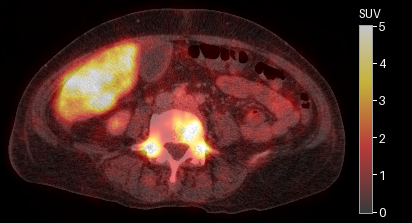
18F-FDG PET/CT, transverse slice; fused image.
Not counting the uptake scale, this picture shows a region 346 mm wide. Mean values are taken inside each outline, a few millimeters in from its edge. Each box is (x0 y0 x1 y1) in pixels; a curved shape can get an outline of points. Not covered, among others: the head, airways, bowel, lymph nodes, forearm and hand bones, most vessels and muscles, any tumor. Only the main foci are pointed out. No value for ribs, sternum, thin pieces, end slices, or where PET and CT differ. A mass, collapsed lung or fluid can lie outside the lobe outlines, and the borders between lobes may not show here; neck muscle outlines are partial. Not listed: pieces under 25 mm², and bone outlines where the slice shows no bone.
Abdomen.
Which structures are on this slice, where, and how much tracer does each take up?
Structures:
Gallbladder: (139 43 172 81); SUVmean 0.6
Right kidney: (105 109 130 136); SUVmean 2.2
Liver: (59 43 141 119); SUVmean 3.0
Left common iliac artery: (196 94 204 104)
Right common iliac artery: (173 88 184 98)
Left common iliac vein: (176 95 197 108)
Right common iliac vein: (156 92 174 107)
Left deep back muscles: (181 165 243 201); SUVmean 0.7
Right deep back muscles: (107 157 169 199); SUVmean 0.8
Left psoas: (211 114 237 144); SUVmean 0.9
Right psoas: (128 105 150 136); SUVmean 1.0
Vertebrae (parts of two levels): outline 168,111 195,116 201,124 204,143 218,151 206,152 202,163 193,156 182,159 191,147 188,144 166,141 162,147 172,160 178,162 173,181 171,164 165,155 149,158 144,150 131,149 148,139 154,119 and (157 156 164 161); SUVmean 3.2 outside the focus
There is a focus of increased uptake in the spine (peak above SUV 5, the top of the scale), at (184 122 198 139).
There is increased uptake at (66 70 102 93), (95 94 110 105) and (105 74 110 80) (highest among them: peak above SUV 5, the top of the scale).